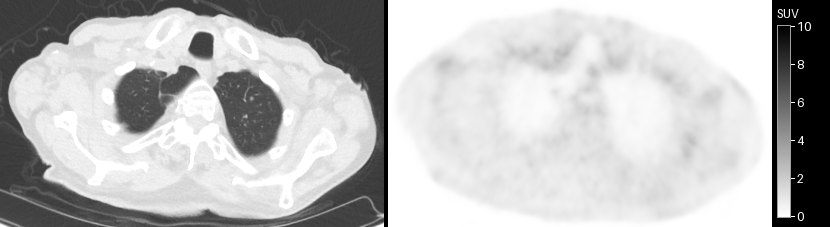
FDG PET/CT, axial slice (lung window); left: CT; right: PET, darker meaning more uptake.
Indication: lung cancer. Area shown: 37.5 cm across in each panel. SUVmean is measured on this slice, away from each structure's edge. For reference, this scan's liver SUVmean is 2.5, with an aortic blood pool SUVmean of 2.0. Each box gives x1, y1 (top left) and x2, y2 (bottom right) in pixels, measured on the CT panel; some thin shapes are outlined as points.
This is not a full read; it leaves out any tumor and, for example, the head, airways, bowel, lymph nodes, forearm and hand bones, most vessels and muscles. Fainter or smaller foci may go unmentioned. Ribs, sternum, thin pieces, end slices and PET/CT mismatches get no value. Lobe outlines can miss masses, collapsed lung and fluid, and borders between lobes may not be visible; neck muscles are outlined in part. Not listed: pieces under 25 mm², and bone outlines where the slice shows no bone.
Chest.
Upper lobe of the left lung x1=213 y1=69 x2=283 y2=157: mean SUV 0.3, well below the liver. The upper lobe of the right lung is at x1=113 y1=66 x2=197 y2=134, mean SUV 0.3, well below the liver. The left lobe of the thyroid is at x1=205 y1=27 x2=226 y2=58. Right lobe of the thyroid: x1=176 y1=27 x2=200 y2=52. Left paraspinal muscles x1=196 y1=145 x2=218 y2=171: mean SUV 1.1. The right paraspinal muscles are at x1=155 y1=143 x2=186 y2=170, mean SUV 1.0. The left clavicle is at x1=226 y1=29 x2=258 y2=59, mean SUV 1.0. Right clavicle, x1=144 y1=19 x2=179 y2=47, mean SUV 1.1. The left scapula is at outline 323,129 332,135 335,148 318,156 294,181 289,206 280,204 284,189 281,183 250,186 234,182 237,177 249,182 276,173 288,173, mean SUV 1.1. The right scapula is at outline 64,111 76,114 77,138 95,158 122,165 141,161 146,168 110,169 99,183 90,183 95,173 93,162 77,146 72,134 55,124 55,117, mean SUV 0.8. Vertebrae (parts of three levels), x1=183 y1=79 x2=215 y2=99 and x1=185 y1=101 x2=214 y2=120 and x1=160 y1=121 x2=187 y2=147 and outline 212,125 214,126 212,135 202,139 197,144 192,164 189,167 190,147 184,131 188,129 193,135 198,135 203,131 204,133 209,132 and x1=204 y1=127 x2=210 y2=132 and x1=209 y1=141 x2=222 y2=158, mean SUV 1.5. Right ribs: x1=116 y1=63 x2=134 y2=75 and x1=103 y1=89 x2=113 y2=103 and x1=180 y1=101 x2=183 y2=108 and x1=103 y1=122 x2=119 y2=134 and outline 170,123 172,123 171,126 158,140 136,150 125,149 150,132. Left ribs at x1=259 y1=73 x2=278 y2=91 and x1=282 y1=111 x2=291 y2=125 and outline 218,135 256,172 246,172 225,156 and x1=268 y1=147 x2=283 y2=158.